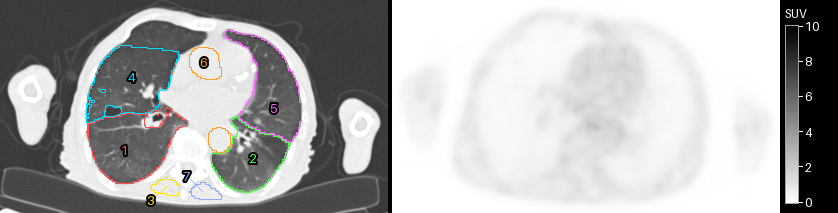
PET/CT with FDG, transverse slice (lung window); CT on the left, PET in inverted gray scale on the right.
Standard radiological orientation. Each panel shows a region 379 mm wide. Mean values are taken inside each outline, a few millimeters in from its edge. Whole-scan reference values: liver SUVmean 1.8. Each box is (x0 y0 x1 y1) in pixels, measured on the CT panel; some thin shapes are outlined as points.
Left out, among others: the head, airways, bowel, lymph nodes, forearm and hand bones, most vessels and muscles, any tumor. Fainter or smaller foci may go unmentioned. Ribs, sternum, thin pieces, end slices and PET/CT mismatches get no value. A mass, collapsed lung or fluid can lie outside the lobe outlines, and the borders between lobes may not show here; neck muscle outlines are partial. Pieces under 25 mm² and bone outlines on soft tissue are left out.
The slice passes through the chest.
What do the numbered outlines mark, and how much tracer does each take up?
1: lower lobe of the right lung, mean SUV 0.4, well below the liver
2: lower lobe of the left lung, mean SUV 0.5, well below the liver
3: right paraspinal muscles, mean SUV 0.8
4: middle lobe of the right lung, mean SUV 0.3, well below the liver
5: upper lobe of the left lung, mean SUV 0.3, well below the liver
6: aorta, mean SUV 1.4, below the liver
7: left paraspinal muscles, mean SUV 0.8
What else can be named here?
Upper lobe of the right lung: (122 20 205 53); mean SUV 0.3, well below the liver
Left atrium: (179 85 235 121); mean SUV 1.4, below the liver
Right atrium: (176 56 187 75)
Right ventricle: (222 43 248 72); mean SUV 1.5, below the liver
Left humerus: (350 111 372 136); mean SUV 0.8
Right humerus: (18 75 41 102); mean SUV 0.9
Sternum: (191 19 215 30)
Vertebrae (parts of three levels): (188 131 204 146) and (174 139 191 159) and (192 154 205 176) and (171 164 182 173) and (171 173 201 186) and (182 190 185 198)
Right ribs: (123 17 144 39) and (89 67 96 82) and (80 99 85 110) and (80 119 85 135) and (85 142 90 163) and (147 158 172 181) and (99 174 116 189)
Left ribs: (284 55 292 69) and (300 88 305 101) and (302 113 307 121) and (297 127 304 138) and (286 142 295 161) and (205 161 238 195) and (260 173 278 195)